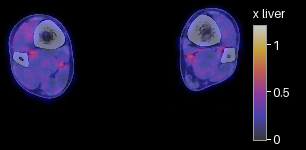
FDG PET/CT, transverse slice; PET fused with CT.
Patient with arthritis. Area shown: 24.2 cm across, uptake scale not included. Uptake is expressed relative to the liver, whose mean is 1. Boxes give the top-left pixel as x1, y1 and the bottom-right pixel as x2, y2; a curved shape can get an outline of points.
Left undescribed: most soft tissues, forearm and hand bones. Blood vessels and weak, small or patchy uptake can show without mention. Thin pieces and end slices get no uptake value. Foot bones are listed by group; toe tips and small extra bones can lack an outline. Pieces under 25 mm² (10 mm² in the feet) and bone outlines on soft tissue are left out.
Lower legs.
[{"structure": "left fibula", "location": "x1=222 y1=48 x2=234 y2=62"}, {"structure": "right fibula", "location": "x1=13 y1=52 x2=29 y2=67"}, {"structure": "left tibia", "location": "x1=188 y1=14 x2=221 y2=47", "uptake": "mean uptake 0.1 times the liver's"}, {"structure": "right tibia", "location": "x1=33 y1=20 x2=64 y2=50", "uptake": "mean uptake 0.1 times the liver's"}]